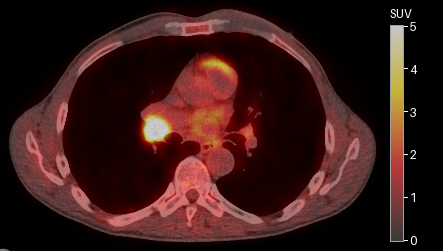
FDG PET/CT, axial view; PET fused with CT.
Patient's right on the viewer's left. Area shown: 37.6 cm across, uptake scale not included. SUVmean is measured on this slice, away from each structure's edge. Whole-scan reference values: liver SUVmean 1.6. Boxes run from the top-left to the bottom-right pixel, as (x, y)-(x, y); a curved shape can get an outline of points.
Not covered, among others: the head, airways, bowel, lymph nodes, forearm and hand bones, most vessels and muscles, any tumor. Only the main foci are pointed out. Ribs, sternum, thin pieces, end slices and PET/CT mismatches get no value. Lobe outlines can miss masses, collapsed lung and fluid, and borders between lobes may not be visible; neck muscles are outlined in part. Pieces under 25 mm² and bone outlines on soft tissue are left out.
Thoracic level.
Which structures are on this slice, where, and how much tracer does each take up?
[{"structure": "left lower lobe", "location": "(217, 127)-(323, 214)", "uptake": "SUVmean about 0.4, well below the liver"}, {"structure": "right lower lobe", "location": "(64, 130)-(196, 212)", "uptake": "SUVmean about 0.4, well below the liver"}, {"structure": "left upper lobe", "location": "(200, 33)-(325, 134)", "uptake": "SUVmean about 0.4, well below the liver"}, {"structure": "right upper lobe", "location": "(64, 35)-(203, 138)", "uptake": "SUVmean about 0.3, well below the liver"}, {"structure": "aorta", "location": "(177, 76)-(208, 103) and (206, 147)-(234, 177)", "uptake": "SUVmean about 1.3, below the liver"}, {"structure": "main pulmonary artery", "location": "(206, 61)-(237, 98)", "uptake": "SUVmean about 1.4, similar to the liver"}, {"structure": "pulmonary artery", "location": "(154, 113)-(188, 134) and (249, 135)-(256, 146)"}, {"structure": "left deep back muscles", "location": "(195, 210)-(237, 231)", "uptake": "SUVmean about 1.0"}, {"structure": "right deep back muscles", "location": "(147, 210)-(185, 231)", "uptake": "SUVmean about 1.0"}, {"structure": "left scapula", "location": "outline (355, 139) (358, 141) (357, 155) (344, 165) (337, 182) (326, 192) (319, 193) (321, 187) (332, 182) (338, 176) (348, 148)"}, {"structure": "right scapula", "location": "outline (28, 133) (32, 135) (37, 144) (43, 167) (62, 180) (63, 184) (53, 181) (42, 170) (38, 157) (27, 147) (26, 136)"}, {"structure": "sternum", "location": "(179, 20)-(213, 35)"}, {"structure": "vertebrae (parts of two levels)", "location": "(161, 158)-(222, 215) and (186, 206)-(196, 218)", "uptake": "SUVmean about 1.6"}, {"structure": "right ribs", "location": "(78, 44)-(114, 75) and (57, 104)-(66, 132) and (57, 156)-(69, 177) and outline (171, 183) (174, 192) (158, 210) (154, 209) (148, 215) (122, 225) (110, 223) (118, 216) (137, 212) (155, 203) and (72, 187)-(91, 211)"}, {"structure": "left ribs", "location": "(269, 35)-(311, 72) and (324, 122)-(333, 154) and (309, 172)-(323, 194) and outline (213, 184) (224, 199) (238, 209) (256, 216) (260, 222) (249, 222) (225, 210) (210, 192) and (277, 199)-(303, 220)"}]
Focal uptake at the edge of the pulmonary artery, at (142, 114)-(168, 142): peak over SUV 5, where the scale ends.